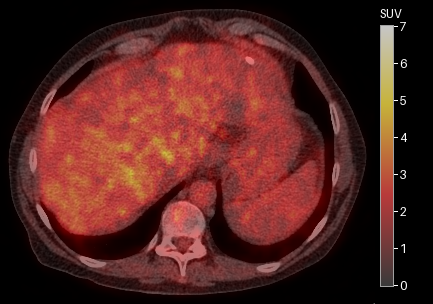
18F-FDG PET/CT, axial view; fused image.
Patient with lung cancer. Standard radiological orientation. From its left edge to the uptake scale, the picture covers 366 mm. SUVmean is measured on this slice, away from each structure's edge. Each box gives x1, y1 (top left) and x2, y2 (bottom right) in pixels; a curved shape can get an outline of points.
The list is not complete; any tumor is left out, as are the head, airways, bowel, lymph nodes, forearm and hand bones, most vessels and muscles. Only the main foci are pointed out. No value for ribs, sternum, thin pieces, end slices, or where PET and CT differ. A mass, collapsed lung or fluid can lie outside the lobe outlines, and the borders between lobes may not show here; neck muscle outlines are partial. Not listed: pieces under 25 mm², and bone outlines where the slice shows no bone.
Lower chest and upper abdomen.
The liver is at x1=36 y1=42 x2=276 y2=234, mean SUV 2.5. Lower lobe of the left lung, outline 312,108 328,108 333,128 333,169 325,212 300,244 276,260 247,261 232,257 218,246 210,230 210,221 217,210 217,185 223,223 235,238 253,247 273,247 288,241 317,212 326,186 327,142 326,134 309,110, mean SUV 0.4, well below the liver. Lower lobe of the right lung, outline 180,185 182,187 160,210 159,223 152,237 125,257 89,257 76,252 53,229 47,215 69,235 80,238 117,235 137,224 150,208, mean SUV 0.5, well below the liver. The middle lobe of the right lung is at outline 89,62 85,75 76,81 65,93 60,93 55,97 58,90 73,74. Upper lobe of the left lung, x1=294 y1=64 x2=328 y2=109, mean SUV 0.2, well below the liver. The spleen is at x1=224 y1=161 x2=317 y2=241, mean SUV 2.0, below the liver. The stomach with its contents is at x1=224 y1=96 x2=300 y2=198, mean SUV 2.1, below the liver. Aorta, x1=189 y1=179 x2=216 y2=206, mean SUV 2.2, similar to the liver. IVC: x1=163 y1=162 x2=174 y2=175. Left paraspinal muscles, x1=187 y1=261 x2=249 y2=283, mean SUV 1.0. The right paraspinal muscles are at x1=118 y1=258 x2=177 y2=278, mean SUV 1.1. The vertebrae (parts of two levels) are at x1=158 y1=202 x2=205 y2=250 and outline 157,250 164,253 174,251 180,255 197,253 198,251 205,251 205,254 200,257 189,258 186,261 183,275 181,275 180,264 177,259 169,255 158,254, mean SUV 2.1. The right ribs are at x1=41 y1=90 x2=55 y2=112 and x1=30 y1=148 x2=35 y2=170 and x1=36 y1=204 x2=49 y2=227 and x1=148 y1=236 x2=157 y2=249 and x1=78 y1=256 x2=103 y2=266. Left ribs: x1=329 y1=102 x2=339 y2=132 and x1=332 y1=162 x2=339 y2=184 and x1=309 y1=216 x2=326 y2=240 and x1=258 y1=262 x2=280 y2=270.